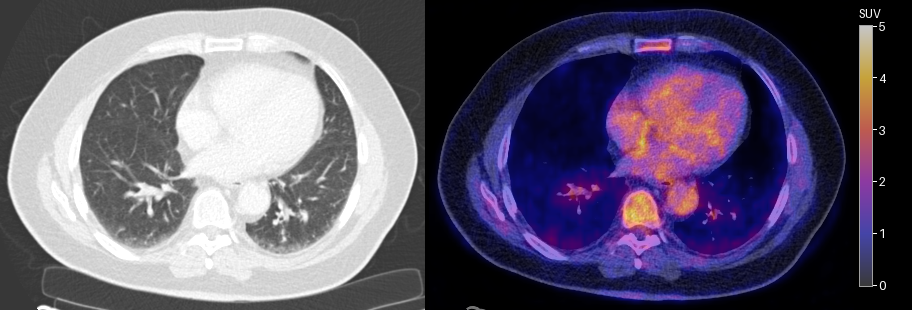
FDG PET/CT, transverse slice (lung window); left: CT; right: fused PET/CT.
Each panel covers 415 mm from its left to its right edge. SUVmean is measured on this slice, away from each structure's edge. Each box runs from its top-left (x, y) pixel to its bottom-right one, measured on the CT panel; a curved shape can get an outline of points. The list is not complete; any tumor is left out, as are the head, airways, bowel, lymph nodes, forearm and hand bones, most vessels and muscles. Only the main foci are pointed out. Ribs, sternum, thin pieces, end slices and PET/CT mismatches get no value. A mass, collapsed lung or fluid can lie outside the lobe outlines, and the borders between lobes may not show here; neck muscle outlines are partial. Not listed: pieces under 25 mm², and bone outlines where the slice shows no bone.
Chest.
The left lower lobe is at (245, 144) to (357, 254), SUVmean 0.9. Right lower lobe, (79, 125) to (197, 249), SUVmean 0.9. Right middle lobe (85, 55) to (203, 148): SUVmean 0.5. Left upper lobe (305, 65) to (355, 155) and (290, 52) to (309, 63): SUVmean 0.3. The myocardium is at outline (288, 75) (303, 76) (312, 82) (317, 90) (320, 111) (314, 134) (304, 151) (286, 163) (271, 166) (268, 159) (290, 149) (307, 126) (311, 111) (307, 89) (303, 84) (291, 81) (272, 96) (260, 114) (255, 117) (236, 116) (267, 85), SUVmean 2.0. Left atrium, (195, 136) to (267, 178), SUVmean 2.5. Right atrium (176, 93) to (223, 149): SUVmean 2.5. The left ventricle is at (233, 82) to (310, 158), SUVmean 2.5. Right ventricle, (208, 64) to (287, 120), SUVmean 2.3. The aorta is at (238, 184) to (269, 214), SUVmean 2.8. The left deep back muscles are at (215, 249) to (255, 272), SUVmean 1.0. Right deep back muscles (168, 247) to (204, 271): SUVmean 1.1. Right scapula: (52, 184) to (74, 219). Sternum: (205, 38) to (242, 51). Vertebrae (parts of two levels), (195, 190) to (229, 228) and (179, 235) to (229, 254) and (205, 258) to (212, 268), SUVmean 3.4. Right ribs: (70, 129) to (80, 169) and (74, 187) to (87, 220) and outline (96, 233) (106, 236) (110, 241) (115, 242) (122, 249) (138, 258) (119, 257) (102, 245) (96, 237). Left ribs at (324, 64) to (352, 106) and (358, 135) to (366, 163) and outline (356, 185) (358, 185) (357, 201) (351, 214) (339, 228) (341, 223) (339, 218) (344, 212) (345, 205) and (231, 230) to (236, 240).